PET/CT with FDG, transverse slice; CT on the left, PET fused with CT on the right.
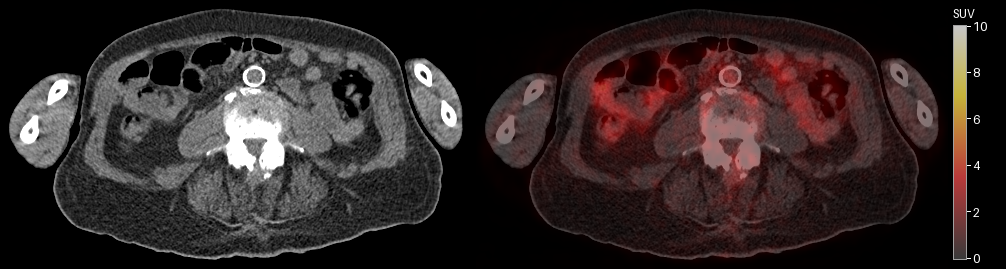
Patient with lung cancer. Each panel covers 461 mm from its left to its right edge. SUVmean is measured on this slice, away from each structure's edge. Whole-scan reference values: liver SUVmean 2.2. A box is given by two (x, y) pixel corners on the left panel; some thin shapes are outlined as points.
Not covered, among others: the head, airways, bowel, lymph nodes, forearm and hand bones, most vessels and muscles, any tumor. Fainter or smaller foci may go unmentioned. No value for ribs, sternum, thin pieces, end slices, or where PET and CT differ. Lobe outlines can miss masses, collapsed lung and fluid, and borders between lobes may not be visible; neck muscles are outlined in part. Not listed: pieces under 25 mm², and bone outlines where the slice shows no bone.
The slice passes through the abdomen.
Aorta (242, 66)-(263, 85): SUVmean 2.3, similar to the liver. The left deep back muscles are at (259, 166)-(325, 221), SUVmean 0.7. The right deep back muscles are at (189, 168)-(251, 224), SUVmean 0.6. Left psoas, (290, 109)-(328, 151), SUVmean 0.6. Right psoas (181, 109)-(223, 156): SUVmean 0.8. Vertebrae (parts of two levels), (207, 108)-(283, 165) and (292, 145)-(303, 151) and (261, 149)-(275, 167) and (236, 151)-(254, 170), SUVmean 1.2.